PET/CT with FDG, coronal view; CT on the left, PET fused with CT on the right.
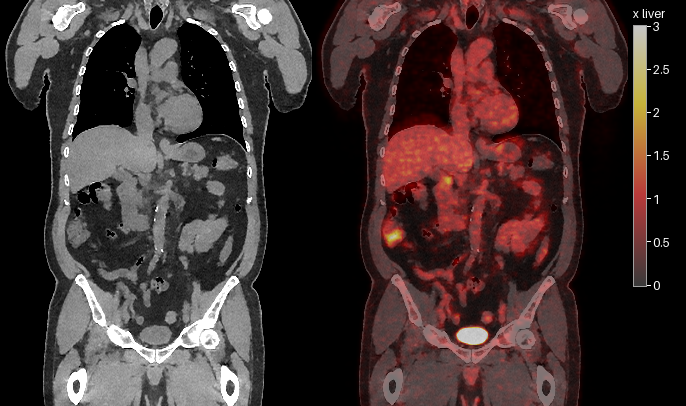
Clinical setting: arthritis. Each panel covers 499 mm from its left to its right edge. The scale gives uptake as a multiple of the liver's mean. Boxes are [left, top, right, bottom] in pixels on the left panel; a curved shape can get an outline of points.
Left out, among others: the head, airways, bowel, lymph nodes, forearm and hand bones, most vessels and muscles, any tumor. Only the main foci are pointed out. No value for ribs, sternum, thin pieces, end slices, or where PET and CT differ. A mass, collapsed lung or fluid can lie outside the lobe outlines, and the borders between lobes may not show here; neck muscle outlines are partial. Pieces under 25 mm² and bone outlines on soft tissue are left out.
The plane lies in the middle of the trunk.
[{"structure": "urinary bladder", "location": "[140, 325, 170, 344]", "uptake": "peak above 3 times the liver's mean, the top of the scale"}, {"structure": "liver", "location": "[68, 124, 156, 193]", "uptake": "here 1.0 times the whole liver's mean"}, {"structure": "left lower lobe", "location": "[178, 101, 245, 146]", "uptake": "mean uptake 0.2 times the liver's"}, {"structure": "right lower lobe", "location": "[72, 100, 132, 136]", "uptake": "mean uptake 0.3 times the liver's"}, {"structure": "right middle lobe", "location": "[80, 81, 132, 105]", "uptake": "mean uptake 0.2 times the liver's"}, {"structure": "left upper lobe", "location": "[178, 22, 235, 110]", "uptake": "mean uptake 0.2 times the liver's"}, {"structure": "right upper lobe", "location": "[82, 24, 137, 83]", "uptake": "mean uptake 0.2 times the liver's"}, {"structure": "pancreas", "location": "[190, 164, 207, 178] and [135, 190, 141, 203] and [183, 164, 187, 170]", "uptake": "mean uptake 0.6 times the liver's"}, {"structure": "spleen", "location": "[215, 137, 219, 139]"}, {"structure": "stomach", "location": "[166, 141, 205, 161]", "uptake": "mean uptake 0.7 times the liver's"}, {"structure": "myocardium", "location": "outline 181,95 194,96 203,107 201,124 190,131 173,131 166,124 166,121 168,121 172,125 189,125 195,119 195,107 190,101 180,98", "uptake": "mean uptake 0.8 times the liver's"}, {"structure": "left atrium", "location": "[152, 91, 179, 120]", "uptake": "mean uptake 0.9 times the liver's"}, {"structure": "right atrium", "location": "[135, 101, 153, 126]", "uptake": "mean uptake 0.8 times the liver's"}, {"structure": "left ventricle", "location": "[168, 99, 195, 125]", "uptake": "mean uptake 0.9 times the liver's"}, {"structure": "aorta", "location": "[152, 186, 168, 251] and [149, 40, 176, 66] and [154, 85, 157, 88]", "uptake": "mean uptake 0.8 times the liver's"}, {"structure": "left iliac artery", "location": "[183, 301, 189, 308]"}, {"structure": "right common iliac artery", "location": "[147, 254, 158, 274]"}, {"structure": "right iliac artery", "location": "[122, 301, 128, 310]"}, {"structure": "left external iliac vein", "location": "[183, 309, 189, 321]"}, {"structure": "right external iliac vein", "location": "[122, 310, 128, 323]"}, {"structure": "inferior vena cava", "location": "[135, 121, 153, 148] and [144, 200, 148, 208]", "uptake": "mean uptake 1.0 times the liver's"}, {"structure": "portal and splenic vein", "location": "[131, 169, 141, 174] and [183, 171, 190, 174]"}, {"structure": "pulmonary artery", "location": "[151, 61, 176, 80]", "uptake": "mean uptake 0.8 times the liver's"}, {"structure": "left gluteus medius", "location": "[228, 290, 248, 335]", "uptake": "mean uptake 0.2 times the liver's"}, {"structure": "right gluteus medius", "location": "[57, 292, 76, 336]", "uptake": "mean uptake 0.2 times the liver's"}, {"structure": "left gluteus minimus", "location": "[220, 292, 234, 339]", "uptake": "mean uptake 0.2 times the liver's"}, {"structure": "right gluteus minimus", "location": "[76, 286, 88, 323]", "uptake": "mean uptake 0.2 times the liver's"}, {"structure": "left iliopsoas", "location": "[190, 279, 226, 319]", "uptake": "mean uptake 0.2 times the liver's"}, {"structure": "right iliopsoas", "location": "[90, 282, 121, 323] and [87, 349, 95, 368]", "uptake": "mean uptake 0.2 times the liver's"}, {"structure": "left ilium, acetabulum and pubic bone", "location": "outline 230,276 237,277 237,283 225,295 214,323 205,326 200,332 198,343 193,346 175,346 164,360 158,363 155,360 155,351 172,344 185,327 193,324 194,321 201,320 212,302 224,288", "uptake": "mean uptake 0.5 times the liver's"}, {"structure": "right acetabulum and pubic bone", "location": "outline 112,325 129,332 136,344 153,349 153,361 144,358 132,346 121,346 114,343 109,338 107,331", "uptake": "mean uptake 0.5 times the liver's"}, {"structure": "right ilium", "location": "outline 79,274 84,276 102,311 104,316 104,324 102,325 93,320 93,312 87,296 82,287 76,283 75,279", "uptake": "mean uptake 0.5 times the liver's"}, {"structure": "left femur", "location": "[220, 365, 238, 405] and [200, 329, 218, 348]", "uptake": "mean uptake 0.2 times the liver's"}, {"structure": "right femur", "location": "[66, 367, 86, 404]", "uptake": "mean uptake 0.1 times the liver's"}, {"structure": "left humerus", "location": "[257, 6, 271, 24]"}, {"structure": "left scapula", "location": "[233, 2, 260, 28]", "uptake": "mean uptake 0.4 times the liver's"}, {"structure": "right scapula", "location": "[52, 1, 84, 29]", "uptake": "mean uptake 0.5 times the liver's"}, {"structure": "right ribs", "location": "[110, 19, 123, 25] and [96, 30, 103, 36] and [85, 47, 91, 55] and [79, 66, 84, 75] and [76, 85, 79, 94] and [74, 105, 78, 114] and [68, 124, 72, 134] and [63, 147, 67, 155] and [65, 174, 67, 184]"}, {"structure": "left ribs", "location": "[186, 19, 199, 24] and [208, 29, 217, 33] and [222, 45, 228, 50] and [229, 61, 234, 70] and [235, 81, 239, 90] and [238, 99, 243, 108] and [241, 116, 246, 126] and [244, 141, 248, 150] and [247, 166, 250, 176] and [247, 197, 251, 203]"}]
There is also increased uptake at [71, 232, 81, 240] (peak uptake 2.9 times the liver's mean), outside the named organs.